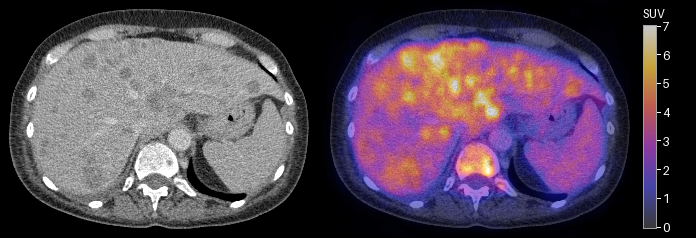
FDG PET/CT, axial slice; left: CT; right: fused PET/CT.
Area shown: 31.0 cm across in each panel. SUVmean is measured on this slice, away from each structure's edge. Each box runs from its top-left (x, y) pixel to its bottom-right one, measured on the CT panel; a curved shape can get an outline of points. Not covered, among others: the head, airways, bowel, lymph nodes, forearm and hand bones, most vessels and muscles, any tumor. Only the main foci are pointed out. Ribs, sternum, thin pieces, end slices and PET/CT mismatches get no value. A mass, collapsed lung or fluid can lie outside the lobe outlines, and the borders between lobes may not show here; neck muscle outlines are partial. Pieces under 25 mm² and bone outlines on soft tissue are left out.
Lower chest and upper abdomen.
Anatomy and uptake:
Liver: (34, 38) to (268, 194) and (132, 88) to (150, 102) and (129, 67) to (134, 73); SUVmean about 3.1
Left lower lobe: outline (189, 164) (194, 177) (209, 191) (226, 195) (242, 195) (242, 197) (231, 200) (203, 193) (189, 180)
Spleen: (203, 100) to (284, 193); SUVmean about 2.8, similar to the liver
Stomach: (200, 101) to (253, 140); SUVmean about 2.0, below the liver
Aorta: (168, 129) to (190, 150); SUVmean about 2.1, below the liver
Inferior vena cava: (132, 120) to (147, 134)
Left deep back muscles: (160, 198) to (222, 219); SUVmean about 0.6
Right deep back muscles: (109, 195) to (150, 217); SUVmean about 0.7
Vertebra: (135, 143) to (177, 178) and (138, 185) to (166, 208)
Right ribs: (46, 54) to (56, 63) and (28, 87) to (34, 100) and (28, 123) to (33, 137) and (124, 176) to (133, 189) and (43, 177) to (57, 190) and (89, 201) to (101, 207)
Left ribs: (268, 67) to (276, 74) and (285, 94) to (291, 103) and (286, 123) to (291, 133) and (274, 166) to (282, 180) and (175, 177) to (194, 194) and (231, 200) to (244, 207)
Focal uptake in the spine, at (140, 155) to (171, 175): peak over SUV 7, where the scale ends.
There is also increased uptake at (79, 45) to (144, 95), (151, 88) to (177, 118), (122, 100) to (146, 117), (144, 74) to (158, 87), (81, 87) to (94, 102) and (203, 69) to (210, 87) (highest among them: peak over SUV 7, where the scale ends).